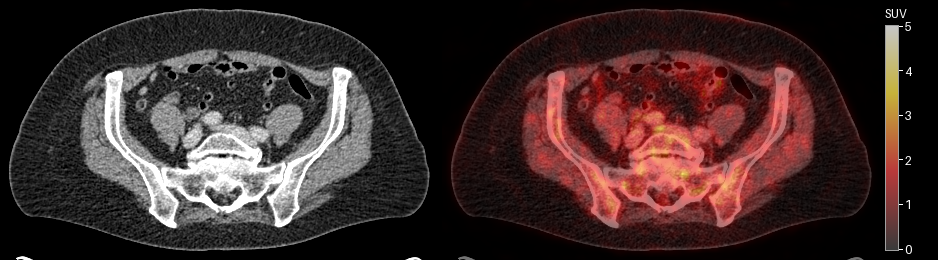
18F-FDG PET/CT, axial slice; left: CT; right: fused PET/CT.
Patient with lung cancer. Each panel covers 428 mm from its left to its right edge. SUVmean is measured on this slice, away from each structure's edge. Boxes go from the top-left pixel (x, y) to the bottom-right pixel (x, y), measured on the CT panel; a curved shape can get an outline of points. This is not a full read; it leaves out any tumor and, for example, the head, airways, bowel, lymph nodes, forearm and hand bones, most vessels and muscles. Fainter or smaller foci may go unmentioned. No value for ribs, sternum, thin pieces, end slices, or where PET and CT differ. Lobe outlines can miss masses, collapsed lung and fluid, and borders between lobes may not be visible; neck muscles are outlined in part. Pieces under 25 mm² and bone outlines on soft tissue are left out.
Pelvic level.
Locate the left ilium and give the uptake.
Outline (335, 67) (343, 67) (351, 73) (344, 95) (343, 125) (304, 172) (297, 192) (297, 211) (289, 222) (276, 226) (268, 197) (281, 185) (287, 164) (312, 152) (332, 126); SUVmean about 1.7.
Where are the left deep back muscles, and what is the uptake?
At (232, 206) to (266, 223); SUVmean about 0.8.
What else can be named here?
Right iliacus: outline (121, 113) (130, 134) (154, 155) (154, 160) (141, 156) (125, 142) (119, 125)
Left gluteus maximus: (304, 192) to (331, 209)
Right gluteus minimus: (96, 100) to (104, 126)
Right iliac vein: (182, 127) to (201, 148); SUVmean about 1.9
Left psoas: (265, 106) to (300, 140); SUVmean about 1.1
Vertebra: (188, 133) to (257, 157); SUVmean about 1.9
Left iliacus: outline (330, 89) (334, 92) (334, 102) (329, 131) (314, 148) (293, 156) (293, 149) (324, 114); SUVmean about 1.3
Left gluteus medius: (302, 98) to (371, 197); SUVmean about 1.2
Right gluteus medius: outline (84, 120) (92, 121) (106, 145) (135, 170) (146, 187) (147, 199) (141, 199) (126, 186) (101, 176) (87, 165) (81, 145); SUVmean about 1.1
Right ilium: outline (116, 70) (121, 72) (118, 95) (121, 139) (138, 157) (157, 167) (161, 180) (178, 203) (175, 226) (165, 225) (150, 213) (152, 197) (141, 172) (108, 139) (105, 131) (105, 77); SUVmean about 1.7
Right psoas: (152, 103) to (184, 143); SUVmean about 1.5
Right deep back muscles: (181, 206) to (215, 222); SUVmean about 0.8
Left iliac vein: (216, 124) to (255, 145); SUVmean about 1.9
Left iliac artery: (250, 127) to (269, 140)
Right iliac artery: (201, 112) to (221, 123)
Sacrum: (162, 157) to (284, 213); SUVmean about 1.9